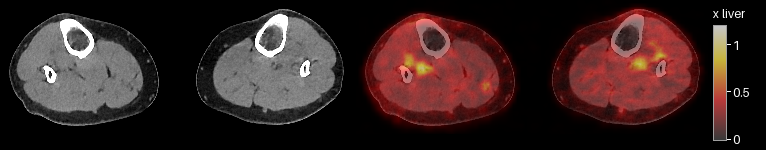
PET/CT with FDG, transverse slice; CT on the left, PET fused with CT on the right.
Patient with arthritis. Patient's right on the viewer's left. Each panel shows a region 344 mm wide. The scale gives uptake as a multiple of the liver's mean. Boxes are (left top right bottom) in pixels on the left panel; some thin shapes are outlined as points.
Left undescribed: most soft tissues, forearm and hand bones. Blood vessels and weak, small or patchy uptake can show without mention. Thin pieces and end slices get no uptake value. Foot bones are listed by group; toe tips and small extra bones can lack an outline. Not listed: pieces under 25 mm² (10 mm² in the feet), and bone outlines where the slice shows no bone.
Lower legs.
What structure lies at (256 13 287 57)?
Left tibia, mean uptake 0.1 times the liver's.
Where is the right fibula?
At (44 65 55 83).
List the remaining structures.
Right tibia: (59 18 94 58); mean uptake 0.1 times the liver's
Left fibula: (300 61 309 77)